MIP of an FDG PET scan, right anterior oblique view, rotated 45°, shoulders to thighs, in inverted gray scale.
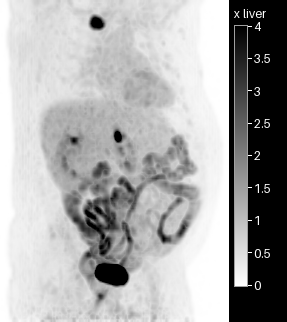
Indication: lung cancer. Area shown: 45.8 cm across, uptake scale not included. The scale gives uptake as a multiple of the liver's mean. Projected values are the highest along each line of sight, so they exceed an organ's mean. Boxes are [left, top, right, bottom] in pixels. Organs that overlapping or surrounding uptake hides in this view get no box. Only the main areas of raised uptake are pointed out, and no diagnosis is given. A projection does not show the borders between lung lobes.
| Structure | Location | Uptake |
|---|---|---|
| heart | [94, 59, 176, 115] | peak uptake 1.6 times the liver's mean |
| liver | [37, 96, 174, 202] | projected value about 1.1 x the liver's mean |
| left kidney | [100, 116, 144, 182] | peak above 4 times the liver's mean, the top of the scale |
| right kidney | [48, 121, 91, 190] | peak above 4 times the liver's mean, the top of the scale |
| urinary bladder | [86, 249, 133, 287] | peak above 4 times the liver's mean, the top of the scale |
Focal uptake in the right lung field, in or next to the right upper lobe, at [87, 14, 106, 29]: peak above 4 times the liver's mean, the top of the scale.
Further areas of uptake project over the abdomen or pelvis at [82, 179, 124, 259], [65, 194, 98, 239], [116, 176, 135, 205], [156, 211, 173, 244], [91, 161, 110, 180] and [121, 219, 134, 255]; highest among them: peak above 4 times the liver's mean, the top of the scale.